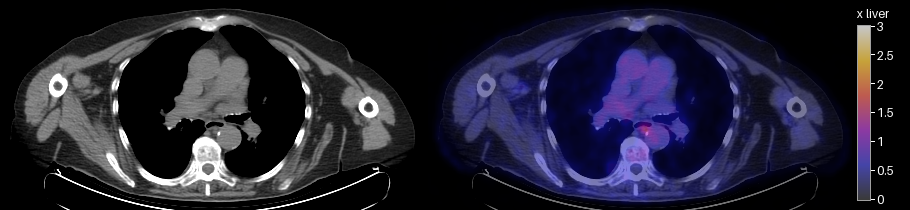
FDG PET/CT, transverse slice; CT on the left, PET fused with CT on the right.
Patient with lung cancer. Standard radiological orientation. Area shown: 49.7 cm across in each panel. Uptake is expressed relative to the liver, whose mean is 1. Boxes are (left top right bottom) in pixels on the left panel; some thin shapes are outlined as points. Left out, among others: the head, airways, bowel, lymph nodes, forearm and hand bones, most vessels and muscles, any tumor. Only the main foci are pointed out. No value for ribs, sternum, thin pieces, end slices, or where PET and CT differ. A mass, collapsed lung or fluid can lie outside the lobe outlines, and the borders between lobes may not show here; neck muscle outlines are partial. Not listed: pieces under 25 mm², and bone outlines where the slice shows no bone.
Thoracic level.
[{"structure": "left lower lobe", "location": "(225 126 298 176)", "uptake": "mean uptake 0.2 times the liver's"}, {"structure": "right lower lobe", "location": "(123 120 204 176)", "uptake": "mean uptake 0.2 times the liver's"}, {"structure": "right middle lobe", "location": "(120 83 181 123)", "uptake": "mean uptake 0.3 times the liver's"}, {"structure": "left upper lobe", "location": "(221 26 304 128)", "uptake": "mean uptake 0.2 times the liver's"}, {"structure": "right upper lobe", "location": "(119 29 211 112)", "uptake": "mean uptake 0.2 times the liver's"}, {"structure": "aorta", "location": "(189 51 218 79) and (217 125 241 149)", "uptake": "mean uptake 0.8 times the liver's"}, {"structure": "pulmonary artery", "location": "outline 228,57 238,58 243,63 244,71 239,81 232,88 215,96 203,111 192,116 179,116 178,112 183,106 203,97 212,88 222,61 and (249 126 258 133)", "uptake": "mean uptake 0.8 times the liver's"}, {"structure": "left deep back muscles", "location": "(212 182 233 192)"}, {"structure": "right deep back muscles", "location": "(183 181 204 193)"}, {"structure": "left humerus", "location": "(359 97 377 116)", "uptake": "mean uptake 0.2 times the liver's"}, {"structure": "right humerus", "location": "(50 74 66 96)", "uptake": "mean uptake 0.4 times the liver's"}, {"structure": "left scapula", "location": "(282 180 288 187)"}, {"structure": "right scapula", "location": "(106 152 133 185)"}, {"structure": "sternum", "location": "(198 17 220 30)"}, {"structure": "vertebrae (parts of two levels)", "location": "(181 138 234 185) and (206 184 209 194)"}, {"structure": "right ribs", "location": "(120 56 130 70) and (112 76 119 91) and (113 98 117 114) and (118 127 128 149) and outline 192,164 197,170 176,184 158,183 147,179 139,171 139,168 142,168 154,177 172,180 184,176"}, {"structure": "left ribs", "location": "(289 58 298 69) and (302 83 308 94) and (305 107 310 118) and (294 129 303 146) and (254 160 283 181) and (221 163 225 171)"}]